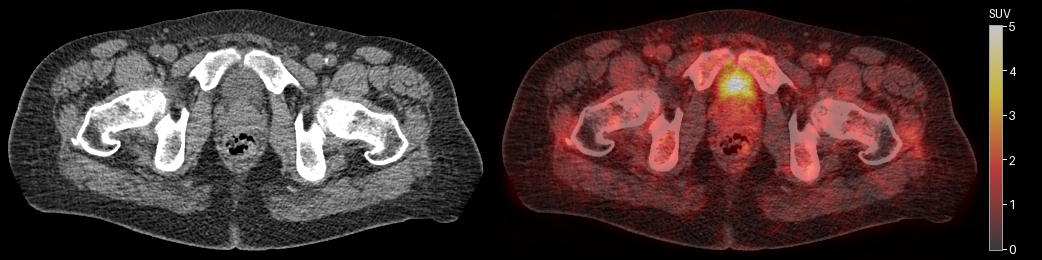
18F-FDG PET/CT, transverse slice; CT on the left, PET fused with CT on the right.
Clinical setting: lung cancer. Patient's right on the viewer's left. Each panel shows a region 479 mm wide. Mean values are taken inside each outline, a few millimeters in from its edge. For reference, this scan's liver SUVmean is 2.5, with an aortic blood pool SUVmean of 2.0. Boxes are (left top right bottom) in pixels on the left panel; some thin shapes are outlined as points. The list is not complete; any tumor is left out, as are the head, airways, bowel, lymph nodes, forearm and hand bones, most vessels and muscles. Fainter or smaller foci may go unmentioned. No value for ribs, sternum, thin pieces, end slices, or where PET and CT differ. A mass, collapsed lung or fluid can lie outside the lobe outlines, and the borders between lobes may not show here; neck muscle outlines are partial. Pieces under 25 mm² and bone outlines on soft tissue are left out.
The slice passes through the pelvis.
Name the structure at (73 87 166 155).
Right femur, SUVmean 1.0.
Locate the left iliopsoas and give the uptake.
At (333 63 372 102); SUVmean 1.0.
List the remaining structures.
Left gluteus maximus: (269 157 423 221); SUVmean 0.7
Right ischium: (153 108 188 171); SUVmean 1.6
Right iliopsoas: (115 52 151 82); SUVmean 1.1
Right pubic bone: (190 49 239 90); SUVmean 1.8
Urinary bladder: (222 69 261 101); peak above SUV 5, the top of the scale
Left femur: (317 96 407 164); SUVmean 1.0
Left femoral vein: (307 54 323 70)
Left femoral artery: (324 54 336 65)
Left pubic bone: (244 49 297 93); SUVmean 1.9
Right femoral vein: (161 45 177 60)
Left ischium: (295 114 326 182); SUVmean 1.5
Right gluteus maximus: (64 157 206 211); SUVmean 0.7
Right femoral artery: (150 45 160 56)